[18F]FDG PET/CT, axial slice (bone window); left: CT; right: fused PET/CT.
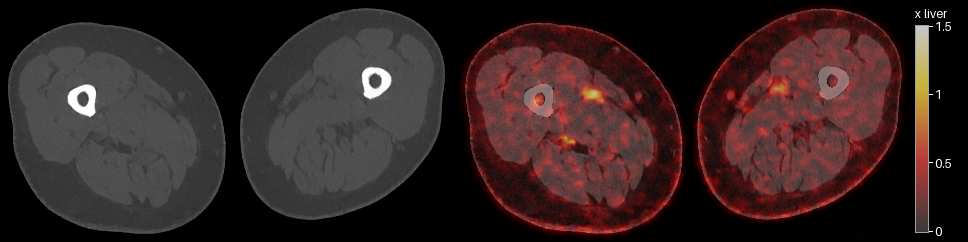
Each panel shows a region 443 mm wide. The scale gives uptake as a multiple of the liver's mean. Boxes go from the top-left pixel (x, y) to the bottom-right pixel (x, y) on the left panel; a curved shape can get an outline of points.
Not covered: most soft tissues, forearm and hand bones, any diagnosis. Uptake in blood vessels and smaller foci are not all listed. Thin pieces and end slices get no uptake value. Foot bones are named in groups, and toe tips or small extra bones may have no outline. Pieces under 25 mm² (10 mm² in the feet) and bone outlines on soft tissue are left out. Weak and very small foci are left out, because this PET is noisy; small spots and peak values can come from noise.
The slice passes through the thighs.
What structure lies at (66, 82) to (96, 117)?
Right femur, mean uptake 0.2 times the liver's.
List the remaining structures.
Left femur: (361, 65) to (393, 98); mean uptake 0.2 times the liver's
A focus of increased uptake lies in the right thigh, at (127, 89) to (142, 98); peak uptake 1.4 times the liver's mean. A blood vessel, other physiologic uptake, inflammation or a lesion can look like this.